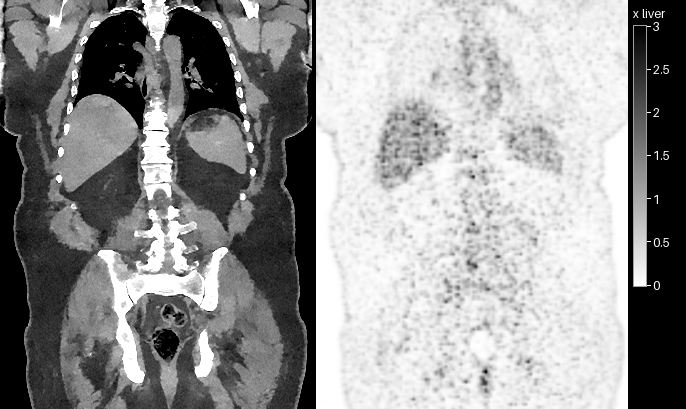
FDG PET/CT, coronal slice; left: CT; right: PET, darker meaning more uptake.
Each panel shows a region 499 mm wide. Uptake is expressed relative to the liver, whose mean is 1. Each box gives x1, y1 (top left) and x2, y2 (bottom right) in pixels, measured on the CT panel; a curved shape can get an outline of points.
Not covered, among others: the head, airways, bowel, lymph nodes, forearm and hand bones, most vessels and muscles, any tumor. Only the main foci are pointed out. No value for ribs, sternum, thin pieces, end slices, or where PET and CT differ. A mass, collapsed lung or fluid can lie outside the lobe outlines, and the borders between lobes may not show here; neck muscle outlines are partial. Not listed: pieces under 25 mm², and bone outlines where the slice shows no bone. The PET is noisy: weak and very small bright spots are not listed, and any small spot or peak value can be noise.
The plane lies in the back part of the trunk.
[{"structure": "liver", "location": "x1=62 y1=94 x2=135 y2=190", "uptake": "mean uptake on this slice 1.0 times the whole liver's mean"}, {"structure": "left lower lobe", "location": "x1=184 y1=60 x2=242 y2=118 and x1=183 y1=56 x2=189 y2=65", "uptake": "mean uptake 0.3 times the liver's"}, {"structure": "right lower lobe", "location": "x1=75 y1=53 x2=144 y2=128", "uptake": "mean uptake 0.2 times the liver's"}, {"structure": "left upper lobe", "location": "x1=166 y1=9 x2=229 y2=62", "uptake": "mean uptake 0.2 times the liver's"}, {"structure": "right upper lobe", "location": "x1=82 y1=9 x2=146 y2=68", "uptake": "mean uptake 0.2 times the liver's"}, {"structure": "spleen", "location": "x1=185 y1=114 x2=245 y2=173", "uptake": "mean uptake 0.8 times the liver's"}, {"structure": "aorta", "location": "x1=163 y1=35 x2=184 y2=124", "uptake": "mean uptake 0.9 times the liver's"}, {"structure": "left gluteus maximus", "location": "x1=232 y1=301 x2=278 y2=408", "uptake": "mean uptake 0.2 times the liver's"}, {"structure": "right gluteus maximus", "location": "x1=63 y1=320 x2=95 y2=408", "uptake": "mean uptake 0.3 times the liver's"}, {"structure": "left gluteus medius", "location": "x1=219 y1=255 x2=250 y2=325", "uptake": "mean uptake 0.2 times the liver's"}, {"structure": "right gluteus medius", "location": "x1=69 y1=258 x2=107 y2=335", "uptake": "mean uptake 0.3 times the liver's"}, {"structure": "right psoas", "location": "x1=130 y1=190 x2=142 y2=228", "uptake": "mean uptake 0.3 times the liver's"}, {"structure": "right iliacus", "location": "x1=116 y1=258 x2=123 y2=273"}, {"structure": "left ilium", "location": "x1=200 y1=246 x2=226 y2=309", "uptake": "mean uptake 0.4 times the liver's"}, {"structure": "left hip bone", "location": "x1=194 y1=330 x2=212 y2=377", "uptake": "mean uptake 0.5 times the liver's"}, {"structure": "right hip bone", "location": "outline 100,249 111,249 113,251 114,270 117,278 125,281 126,293 131,301 130,307 123,314 123,319 131,331 132,340 134,341 135,363 143,373 139,383 130,379 124,369 123,350 116,338 119,316 114,308 114,288 107,263 97,254", "uptake": "mean uptake 0.4 times the liver's"}, {"structure": "sacrum", "location": "x1=126 y1=269 x2=204 y2=304", "uptake": "mean uptake 0.7 times the liver's"}, {"structure": "left scapula", "location": "x1=239 y1=0 x2=258 y2=18", "uptake": "mean uptake 0.3 times the liver's"}, {"structure": "right scapula", "location": "outline 63,0 66,0 62,5 60,23 57,28 51,27 49,24 49,16 58,15", "uptake": "mean uptake 0.2 times the liver's"}, {"structure": "vertebrae (parts of 14 levels)", "location": "x1=141 y1=0 x2=164 y2=5 and x1=144 y1=5 x2=165 y2=19 and x1=147 y1=20 x2=165 y2=33 and x1=152 y1=34 x2=162 y2=45 and x1=147 y1=101 x2=164 y2=113 and x1=145 y1=115 x2=165 y2=128 and x1=142 y1=130 x2=168 y2=144 and x1=141 y1=146 x2=170 y2=162 and x1=142 y1=164 x2=170 y2=180 and x1=145 y1=183 x2=170 y2=198 and x1=168 y1=204 x2=179 y2=218 and x1=147 y1=209 x2=155 y2=218 and x1=168 y1=220 x2=195 y2=243 and outline 152,223 156,223 163,233 160,249 159,239 153,234 151,237 133,234 135,230 150,229 and outline 178,239 181,239 187,248 191,245 195,245 197,248 190,252 180,253 178,259 175,260 170,249 177,248 and x1=146 y1=240 x2=164 y2=262 and x1=136 y1=256 x2=160 y2=269 and x1=173 y1=256 x2=197 y2=269", "uptake": "mean uptake 0.7 times the liver's"}, {"structure": "right ribs", "location": "x1=110 y1=6 x2=130 y2=13 and x1=143 y1=19 x2=145 y2=23 and x1=90 y1=21 x2=98 y2=27 and x1=80 y1=36 x2=86 y2=45 and x1=75 y1=54 x2=81 y2=63 and x1=72 y1=71 x2=76 y2=79 and x1=71 y1=86 x2=76 y2=95 and x1=68 y1=103 x2=71 y2=113 and x1=65 y1=124 x2=68 y2=134 and x1=58 y1=148 x2=62 y2=157 and x1=56 y1=175 x2=61 y2=182 and x1=71 y1=203 x2=76 y2=208"}, {"structure": "left ribs", "location": "x1=182 y1=5 x2=199 y2=10 and x1=213 y1=21 x2=220 y2=28 and x1=223 y1=36 x2=229 y2=45 and x1=230 y1=54 x2=235 y2=63 and x1=235 y1=71 x2=239 y2=82 and x1=236 y1=88 x2=241 y2=97 and x1=240 y1=104 x2=245 y2=113 and x1=244 y1=120 x2=248 y2=130 and x1=247 y1=143 x2=252 y2=152 and x1=250 y1=169 x2=254 y2=175 and x1=240 y1=193 x2=245 y2=199"}]